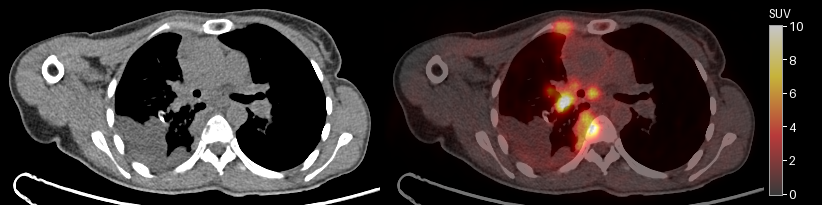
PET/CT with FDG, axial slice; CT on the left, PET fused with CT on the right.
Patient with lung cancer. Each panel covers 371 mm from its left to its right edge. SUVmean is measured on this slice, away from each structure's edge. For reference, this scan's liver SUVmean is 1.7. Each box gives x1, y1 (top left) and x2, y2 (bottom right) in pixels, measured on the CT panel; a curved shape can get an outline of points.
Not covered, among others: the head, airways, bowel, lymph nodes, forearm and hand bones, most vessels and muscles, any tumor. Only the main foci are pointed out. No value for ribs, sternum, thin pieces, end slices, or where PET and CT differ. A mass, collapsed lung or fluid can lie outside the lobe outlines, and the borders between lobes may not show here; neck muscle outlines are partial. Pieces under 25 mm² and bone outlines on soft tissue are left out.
The slice passes through the chest.
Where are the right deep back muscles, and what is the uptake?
At x1=185 y1=163 x2=216 y2=179; SUVmean 0.7.
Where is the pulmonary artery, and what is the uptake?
At x1=189 y1=51 x2=247 y2=90 and x1=256 y1=102 x2=270 y2=114; SUVmean 1.1, below the liver.
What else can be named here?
Left upper lobe: x1=220 y1=25 x2=325 y2=125; SUVmean 0.3, well below the liver
Right ribs: x1=151 y1=25 x2=165 y2=34 and x1=108 y1=82 x2=114 y2=96 and x1=108 y1=111 x2=113 y2=125 and x1=115 y1=135 x2=122 y2=153 and x1=174 y1=143 x2=204 y2=172 and x1=134 y1=163 x2=153 y2=176
Right lower lobe: x1=162 y1=103 x2=204 y2=156
Aorta: x1=194 y1=42 x2=221 y2=71 and x1=226 y1=103 x2=247 y2=125; SUVmean 1.0, below the liver
Sternum: x1=204 y1=19 x2=231 y2=34
Left deep back muscles: x1=225 y1=165 x2=251 y2=184; SUVmean 0.7
Right humerus: x1=42 y1=55 x2=63 y2=82; SUVmean 0.4
Left lower lobe: x1=237 y1=112 x2=322 y2=170; SUVmean 0.4, well below the liver
Left ribs: x1=311 y1=62 x2=322 y2=81 and x1=326 y1=98 x2=330 y2=113 and x1=322 y1=125 x2=328 y2=139 and outline 234,140 243,154 252,162 283,176 269,177 252,171 234,152 231,146 and x1=302 y1=151 x2=318 y2=170
Left scapula: x1=305 y1=133 x2=351 y2=179
Vertebrae (parts of two levels): x1=201 y1=116 x2=232 y2=142 and x1=221 y1=150 x2=234 y2=158 and x1=203 y1=151 x2=214 y2=158 and x1=203 y1=156 x2=234 y2=170
Right upper lobe: x1=115 y1=34 x2=181 y2=124; SUVmean 0.9, below the liver
Right scapula: outline 94,131 99,131 102,134 114,159 129,174 128,177 95,144 92,137
Increased uptake in the chest, right of the midline, next to the right lower lobe and the right upper lobe covers x1=160 y1=77 x2=216 y2=156 (peak above SUV 10, the top of the scale). There is a focus of increased uptake in the chest, near the midline, next to the pulmonary artery (peak SUV 7.5 in this picture), at x1=199 y1=87 x2=218 y2=101. Focal uptake in the chest, right of the midline, next to the right upper lobe, at x1=167 y1=19 x2=189 y2=48: peak SUV 5.8 in this picture.